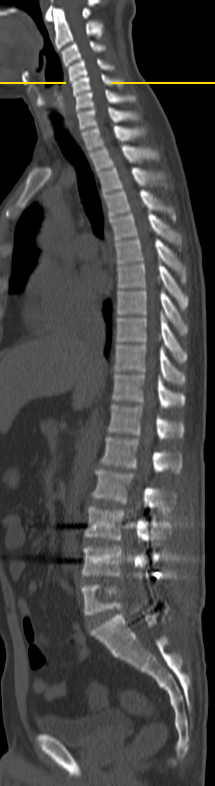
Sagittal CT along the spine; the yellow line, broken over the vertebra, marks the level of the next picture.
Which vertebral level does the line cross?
Level: C5.
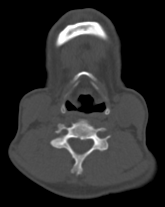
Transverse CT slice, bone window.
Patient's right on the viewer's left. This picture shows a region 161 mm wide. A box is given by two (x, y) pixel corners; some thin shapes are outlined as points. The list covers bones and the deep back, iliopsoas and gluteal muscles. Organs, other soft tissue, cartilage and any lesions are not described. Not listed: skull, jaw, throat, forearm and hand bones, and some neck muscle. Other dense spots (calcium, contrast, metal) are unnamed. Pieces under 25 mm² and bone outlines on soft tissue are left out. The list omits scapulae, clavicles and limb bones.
| Structure | Location |
|---|---|
| C5 | outline (78, 122) (105, 129) (96, 131) (95, 136) (109, 138) (106, 140) (108, 147) (90, 151) (80, 163) (82, 171) (75, 174) (70, 171) (75, 164) (70, 152) (63, 147) (53, 147) (50, 142) (67, 133) (65, 128) (55, 133) (58, 125) (69, 128) |
| left paraspinal muscles (part) | (86, 160)-(101, 174) |
| right paraspinal muscles (part) | (54, 163)-(64, 171) |